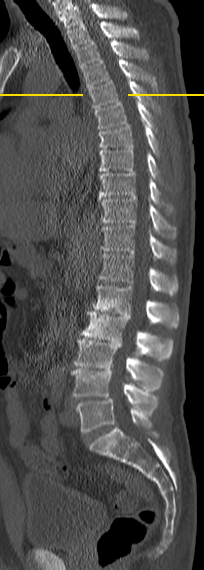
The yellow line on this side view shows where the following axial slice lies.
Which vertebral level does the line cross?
The slice is at T5.
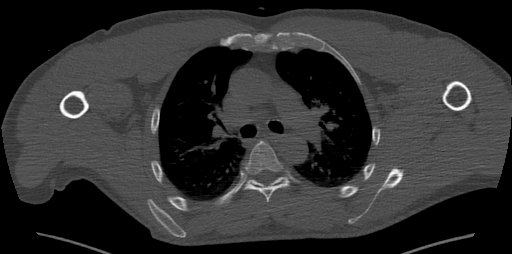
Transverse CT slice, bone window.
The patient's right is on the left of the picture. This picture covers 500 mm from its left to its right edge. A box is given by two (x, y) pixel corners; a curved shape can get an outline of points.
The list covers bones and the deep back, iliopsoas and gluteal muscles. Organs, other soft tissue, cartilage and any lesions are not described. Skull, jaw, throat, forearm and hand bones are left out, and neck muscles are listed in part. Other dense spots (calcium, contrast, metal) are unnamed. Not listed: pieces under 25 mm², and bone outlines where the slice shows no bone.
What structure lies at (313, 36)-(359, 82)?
Left rib 2.
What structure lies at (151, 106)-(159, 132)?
Right rib 3.
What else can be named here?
Right rib 6: (213, 170)-(247, 205)
Left rib 3: (372, 126)-(379, 144)
Left humerus: (442, 80)-(471, 110)
Right paraspinal muscles: (229, 194)-(263, 221)
Sternum: (251, 34)-(287, 50)
Left rib 5: (340, 186)-(357, 196)
Part of T6: (248, 180)-(262, 185) and (272, 177)-(285, 184)
Left scapula: outline (394, 167) (398, 167) (403, 170) (403, 174) (399, 182) (394, 187) (381, 191) (374, 199) (368, 209) (360, 217) (354, 222) (351, 223) (349, 222) (349, 219) (354, 218) (365, 211) (372, 201) (376, 192)
Right humerus: (59, 90)-(89, 118)
Left paraspinal muscles: (272, 191)-(308, 219)
Left rib 6: (284, 170)-(297, 181)
Right scapula: outline (148, 199) (167, 213) (185, 235) (176, 236) (164, 227) (151, 211)
T5: (246, 142)-(282, 173) and (244, 180)-(288, 201)
Left rib 4: (365, 163)-(374, 179)
Right rib 4: (151, 160)-(160, 181)
Right rib 5: (167, 196)-(187, 210)